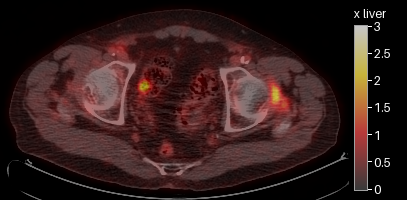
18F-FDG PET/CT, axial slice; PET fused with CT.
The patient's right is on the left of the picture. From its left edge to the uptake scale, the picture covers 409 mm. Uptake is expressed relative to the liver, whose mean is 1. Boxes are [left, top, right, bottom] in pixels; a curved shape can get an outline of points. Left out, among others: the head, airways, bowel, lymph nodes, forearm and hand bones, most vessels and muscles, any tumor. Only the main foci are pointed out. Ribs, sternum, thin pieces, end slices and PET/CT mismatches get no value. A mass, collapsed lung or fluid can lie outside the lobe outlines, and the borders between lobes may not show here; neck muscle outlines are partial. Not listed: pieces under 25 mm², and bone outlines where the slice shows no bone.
Pelvis.
The left femoral artery is at [240, 55, 250, 63]. Right femoral artery: [108, 48, 116, 55]. Left external iliac or femoral vein at [229, 56, 239, 67]. Right external iliac or femoral vein at [117, 51, 127, 60]. Left gluteus maximus, [191, 133, 307, 178], mean uptake 0.2 times the liver's. The right gluteus maximus is at outline 42,120 51,120 76,130 119,140 150,169 150,173 146,176 134,174 97,157 63,149 43,135 40,129, mean uptake 0.3 times the liver's. Left gluteus medius at [290, 126, 296, 131]. The right gluteus medius is at [27, 89, 63, 120], mean uptake 0.3 times the liver's. Right gluteus minimus: outline 55,78 71,103 82,109 86,115 76,113 59,102 54,84. Left iliopsoas, [250, 58, 290, 76], mean uptake 0.3 times the liver's. Right iliopsoas [69, 46, 107, 65]: mean uptake 0.3 times the liver's. Left ilium and acetabulum [221, 68, 266, 131]: mean uptake 0.3 times the liver's. The right ilium and acetabulum are at [86, 61, 133, 124], mean uptake 0.4 times the liver's. Sacrum: outline 145,158 158,164 188,165 199,163 186,168 180,174 177,174 176,170 172,168 165,168 165,173 162,174 156,166 144,161. Left femur, [234, 81, 269, 113] and [278, 124, 286, 131], mean uptake 0.1 times the liver's. The right femur is at [81, 72, 117, 105], mean uptake 0.2 times the liver's.
Further areas of uptake in the abdomen or pelvis: [273, 91, 277, 99] and [142, 84, 146, 88]; highest among them: peak uptake 2.4 times the liver's mean.